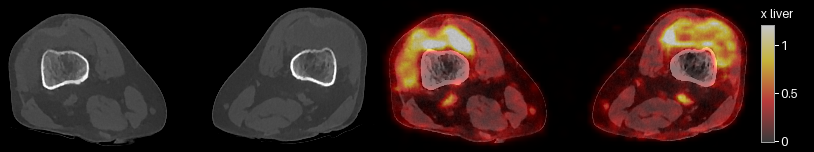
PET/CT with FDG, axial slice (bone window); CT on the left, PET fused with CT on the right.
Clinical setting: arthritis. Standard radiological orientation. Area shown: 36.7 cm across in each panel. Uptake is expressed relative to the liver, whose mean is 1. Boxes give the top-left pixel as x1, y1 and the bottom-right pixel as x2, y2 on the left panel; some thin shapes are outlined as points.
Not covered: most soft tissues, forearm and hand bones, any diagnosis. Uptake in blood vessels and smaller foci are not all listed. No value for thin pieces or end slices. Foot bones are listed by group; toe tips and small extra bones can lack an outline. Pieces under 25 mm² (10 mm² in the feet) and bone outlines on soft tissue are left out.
Thigh level.
Left femur x1=290 y1=45 x2=337 y2=86: mean uptake 0.1 times the liver's. Right femur, x1=40 y1=48 x2=89 y2=89, mean uptake 0.1 times the liver's.
Increased uptake in the left thigh, next to the left femur covers x1=281 y1=21 x2=339 y2=50 (peak above 1.2 times the liver's mean, the top of the scale). Increased uptake in the right thigh, next to the right femur covers x1=29 y1=26 x2=92 y2=56 (peak above 1.2 times the liver's mean, the top of the scale). A focus of increased uptake lies in the left thigh, next to the left femur, at x1=336 y1=57 x2=347 y2=66; peak uptake 1.1 times the liver's mean. A blood vessel, other physiologic uptake, inflammation or a lesion can look like this.